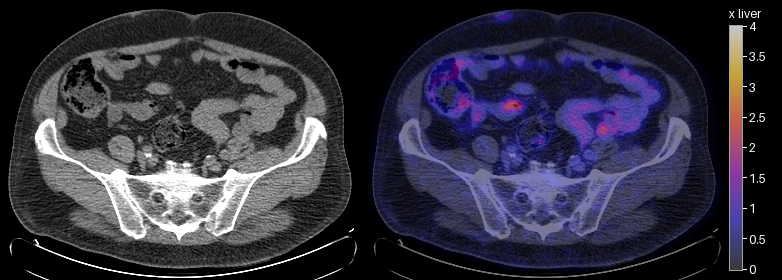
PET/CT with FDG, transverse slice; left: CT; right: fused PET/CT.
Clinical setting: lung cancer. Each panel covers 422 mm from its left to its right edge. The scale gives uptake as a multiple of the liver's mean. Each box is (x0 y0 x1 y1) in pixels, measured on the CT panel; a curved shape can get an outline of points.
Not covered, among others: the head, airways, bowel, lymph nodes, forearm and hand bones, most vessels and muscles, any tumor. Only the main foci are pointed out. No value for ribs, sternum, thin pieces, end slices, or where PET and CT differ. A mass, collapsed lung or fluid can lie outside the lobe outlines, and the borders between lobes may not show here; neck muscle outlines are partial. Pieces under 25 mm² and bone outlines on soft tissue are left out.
Pelvic level.
Left iliac artery: (219 150 227 159). Right iliac artery at (142 145 150 155). Left iliac vein: (208 161 221 171). Right iliac vein: (137 152 147 162). Left paraspinal muscles, (186 231 209 244), about 0.3 x liver. Right paraspinal muscles (148 227 173 243): about 0.3 x liver. Left gluteus maximus, (231 211 289 241), about 0.2 x liver. Right gluteus maximus (70 211 119 240): about 0.2 x liver. The left gluteus medius is at (242 144 324 216), about 0.3 x liver. Right gluteus medius, (39 155 111 217), about 0.3 x liver. Left iliopsoas muscle (224 125 302 171): about 0.4 x liver. The right iliopsoas muscle is at (68 137 134 172), about 0.4 x liver. Left iliac bone outline 307,118 313,118 322,125 324,136 319,136 310,151 301,159 276,167 258,177 250,186 231,230 219,235 213,234 217,209 226,199 230,171 241,174 256,173 289,159 303,141: about 0.4 x liver. Right iliac bone, outline 47,119 53,120 57,143 69,157 100,173 110,174 116,170 122,172 120,180 141,218 145,230 143,236 135,238 121,229 108,191 97,177 77,163 41,152 35,135 39,126, about 0.4 x liver. Sacrum (121 162 229 239): about 0.4 x liver.
There is also increased uptake at (142 102 155 107) (up to 2.3 x liver), outside the named organs.